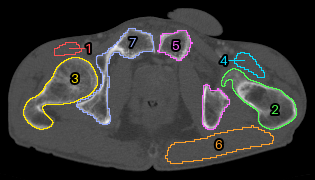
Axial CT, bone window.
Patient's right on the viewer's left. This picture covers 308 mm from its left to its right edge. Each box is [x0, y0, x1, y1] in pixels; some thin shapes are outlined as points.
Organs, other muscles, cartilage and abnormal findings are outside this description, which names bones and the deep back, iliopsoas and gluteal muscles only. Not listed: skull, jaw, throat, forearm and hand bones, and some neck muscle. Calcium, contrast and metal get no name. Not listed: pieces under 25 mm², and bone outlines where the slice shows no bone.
The slice passes through the pelvis.
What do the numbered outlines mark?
1: right iliopsoas
2: left femur
3: right femur
4: left iliopsoas
5: left hip bone
6: left gluteus maximus
7: right acetabulum, ischium and pubic bone
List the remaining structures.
Right gluteus maximus: [25, 124, 139, 164]